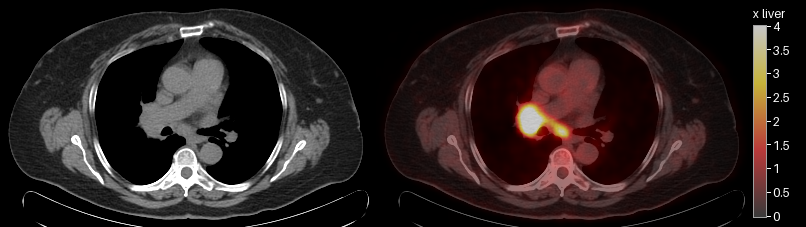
[18F]FDG PET/CT, axial view; left: CT; right: fused PET/CT.
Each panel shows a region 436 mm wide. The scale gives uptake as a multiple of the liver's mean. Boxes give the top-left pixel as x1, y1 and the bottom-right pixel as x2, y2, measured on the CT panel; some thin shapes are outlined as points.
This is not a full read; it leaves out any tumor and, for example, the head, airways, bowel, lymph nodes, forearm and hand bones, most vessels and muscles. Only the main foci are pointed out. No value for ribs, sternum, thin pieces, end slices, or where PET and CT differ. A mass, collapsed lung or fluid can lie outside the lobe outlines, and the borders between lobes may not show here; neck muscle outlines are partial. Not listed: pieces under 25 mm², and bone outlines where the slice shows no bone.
The slice passes through the chest.
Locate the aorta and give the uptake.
At x1=162 y1=66 x2=192 y2=93 and x1=200 y1=143 x2=222 y2=165; about 0.7 x liver.
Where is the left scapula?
At x1=272 y1=140 x2=304 y2=180.
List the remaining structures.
Right ribs: x1=89 y1=86 x2=95 y2=111 and x1=94 y1=142 x2=112 y2=176 and outline 172,165 174,167 173,173 160,187 151,190 132,189 133,186 143,186 156,182
Lower lobe of the left lung: x1=207 y1=126 x2=278 y2=183 and x1=209 y1=138 x2=220 y2=144; about 0.3 x liver
Right scapula: x1=71 y1=135 x2=102 y2=182
Left ribs: x1=280 y1=86 x2=286 y2=108 and x1=264 y1=139 x2=281 y2=171 and outline 201,167 217,182 226,185 247,184 241,190 217,189 209,179 200,173
Pulmonary artery: outline 205,60 213,62 219,70 220,78 216,88 185,116 159,123 157,117 161,111 189,95 193,86 193,69 and x1=228 y1=134 x2=235 y2=140; about 0.7 x liver
Lower lobe of the right lung: x1=102 y1=135 x2=184 y2=184; about 0.3 x liver
Sternum: x1=179 y1=25 x2=204 y2=37
Right paraspinal muscles: x1=156 y1=185 x2=182 y2=198
Upper lobe of the left lung: x1=202 y1=38 x2=281 y2=130; about 0.2 x liver
Upper lobe of the right lung: x1=95 y1=40 x2=181 y2=144; about 0.2 x liver
Left paraspinal muscles: x1=190 y1=186 x2=218 y2=199
Vertebrae (parts of two levels): outline 182,149 193,152 196,173 211,185 211,189 195,182 176,182 161,188 175,173 174,156 and x1=180 y1=183 x2=192 y2=194; about 1.1 x liver
An area of increased uptake lies in the chest, right of the midline, next to the lower lobe of the right lung and the upper lobe of the right lung, covering x1=140 y1=102 x2=195 y2=139; peak above the display maximum of 4 x liver.